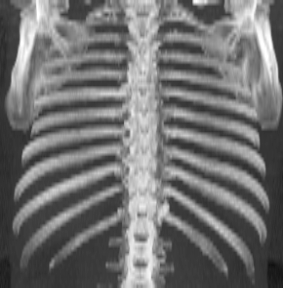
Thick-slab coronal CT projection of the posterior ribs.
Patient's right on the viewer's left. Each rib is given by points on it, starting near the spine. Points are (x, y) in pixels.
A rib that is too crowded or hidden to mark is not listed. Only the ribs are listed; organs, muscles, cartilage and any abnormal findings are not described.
Right 1st rib: (111, 6)
Left 1st rib: (170, 6) (191, 14)
Right 2nd rib: (113, 20)
Left 2nd rib: (171, 16) (193, 23)
Right 3rd rib: (114, 38) (94, 40)
Left 3rd rib: (172, 36) (193, 39)
Right 4th rib: (114, 56) (93, 56)
Left 4th rib: (172, 56) (193, 59)
Right 5th rib: (113, 72) (92, 74) (71, 78)
Left 5th rib: (171, 72) (192, 76) (213, 81)
Right 6th rib: (113, 93) (92, 93) (72, 95)
Left 6th rib: (172, 93) (193, 96) (214, 102)
Right 7th rib: (114, 110) (93, 114) (72, 117)
Left 7th rib: (172, 112) (193, 117) (214, 122)
Right 8th rib: (114, 131) (94, 133) (73, 136)
Left 8th rib: (173, 132) (194, 136) (214, 142)
Right 9th rib: (114, 147) (93, 153) (73, 158)
Left 9th rib: (173, 152) (193, 160) (214, 166)
Right 10th rib: (114, 167) (93, 177) (72, 183)
Left 10th rib: (172, 168) (192, 181) (213, 189)
Right 11th rib: (113, 189) (92, 201) (70, 212)
Left 11th rib: (171, 190) (192, 206) (212, 221)
Right 12th rib: (112, 218) (91, 231) (70, 246)
Left 12th rib: (170, 218) (191, 232) (211, 251)